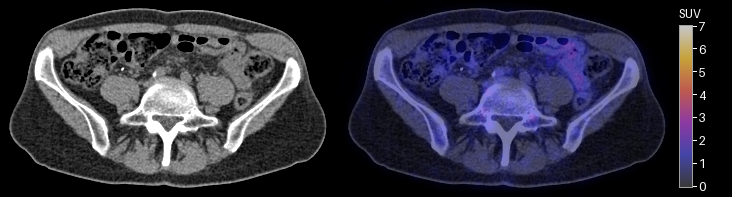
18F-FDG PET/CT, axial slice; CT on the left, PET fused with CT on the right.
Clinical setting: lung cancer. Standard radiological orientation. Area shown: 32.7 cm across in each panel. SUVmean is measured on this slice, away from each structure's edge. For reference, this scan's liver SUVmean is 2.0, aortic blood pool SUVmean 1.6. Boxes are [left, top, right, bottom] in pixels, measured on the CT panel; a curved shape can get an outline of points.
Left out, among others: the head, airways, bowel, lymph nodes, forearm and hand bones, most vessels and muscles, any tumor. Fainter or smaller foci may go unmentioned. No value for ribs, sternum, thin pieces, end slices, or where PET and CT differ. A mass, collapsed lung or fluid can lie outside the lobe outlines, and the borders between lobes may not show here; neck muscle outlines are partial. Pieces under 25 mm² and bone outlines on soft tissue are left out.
Level of the iliac crests.
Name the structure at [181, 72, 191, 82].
Left common iliac artery.
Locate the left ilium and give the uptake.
Outline 290,56 299,66 297,85 273,98 249,119 235,151 224,148 230,124 275,89; SUVmean 1.0.
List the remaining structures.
Left gluteus medius: outline 284,93 286,98 282,108 259,131 249,134 247,129 253,119; SUVmean 0.6
Right common iliac artery: [152, 67, 165, 77]
Right ilium: outline 46,46 51,47 52,68 60,85 78,103 103,119 109,143 105,155 93,148 92,133 83,113 54,88 36,78 36,58 39,50; SUVmean 1.1
Right iliacus: [72, 95, 91, 106]
Right deep back muscles: [112, 135, 162, 171]; SUVmean 0.6
Left psoas: [198, 76, 231, 106]; SUVmean 0.6
Left deep back muscles: [173, 139, 220, 172]; SUVmean 0.6
Right common iliac vein: [143, 79, 152, 86]
Right psoas: [101, 76, 137, 106]; SUVmean 0.7
Right gluteus medius: outline 43,84 83,116 88,138 81,137 47,102 41,92; SUVmean 0.6
Vertebra: outline 155,84 162,84 172,92 188,90 197,109 203,115 217,119 215,125 176,132 169,146 168,165 163,165 164,143 157,132 150,132 142,123 121,122 124,115 140,106 147,90; SUVmean 1.4